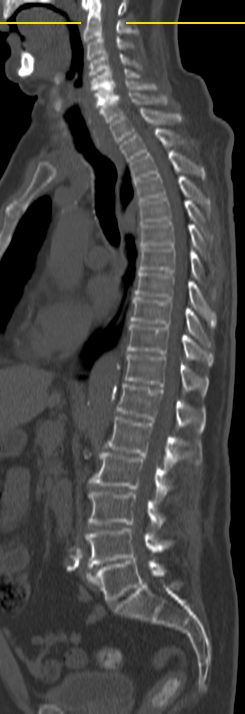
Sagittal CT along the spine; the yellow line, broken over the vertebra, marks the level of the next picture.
The line crosses the C2 vertebral body.
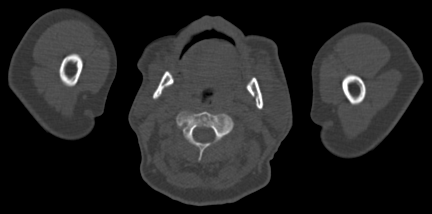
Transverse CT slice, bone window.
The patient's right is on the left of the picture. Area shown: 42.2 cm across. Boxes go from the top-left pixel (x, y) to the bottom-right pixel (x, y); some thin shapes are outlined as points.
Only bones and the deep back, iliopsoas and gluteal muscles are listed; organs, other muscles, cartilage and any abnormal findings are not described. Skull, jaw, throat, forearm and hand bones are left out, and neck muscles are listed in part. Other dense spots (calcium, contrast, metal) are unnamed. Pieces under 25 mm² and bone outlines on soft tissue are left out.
| Structure | Location |
|---|---|
| C2 vertebra | (176, 112) to (232, 159) |
| left humerus | (342, 74) to (365, 105) |
| right humerus | (59, 53) to (82, 87) |